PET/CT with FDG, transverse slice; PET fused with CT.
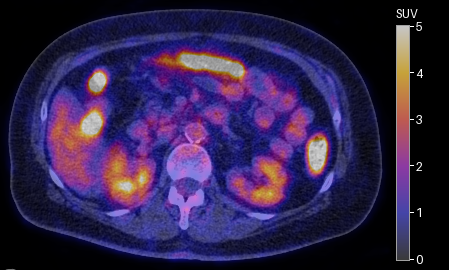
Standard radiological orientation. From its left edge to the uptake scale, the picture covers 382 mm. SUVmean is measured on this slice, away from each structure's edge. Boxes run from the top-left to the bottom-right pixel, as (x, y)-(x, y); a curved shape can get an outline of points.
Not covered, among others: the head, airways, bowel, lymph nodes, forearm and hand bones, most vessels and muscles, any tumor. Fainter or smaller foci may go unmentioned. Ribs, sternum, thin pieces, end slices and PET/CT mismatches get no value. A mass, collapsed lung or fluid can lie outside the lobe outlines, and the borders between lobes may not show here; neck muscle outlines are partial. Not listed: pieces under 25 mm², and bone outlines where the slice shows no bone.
Abdominal level.
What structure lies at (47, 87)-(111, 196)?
Liver, SUVmean 2.2 outside the focus.
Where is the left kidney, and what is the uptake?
At (226, 156)-(286, 206); SUVmean 3.0.
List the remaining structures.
Vertebrae (parts of two levels): (167, 143)-(211, 182) and (167, 187)-(175, 203) and (196, 188)-(205, 204) and (172, 194)-(197, 229); SUVmean 1.9
Inferior vena cava: (158, 125)-(174, 136)
Aorta: (184, 122)-(205, 139); SUVmean 2.3
Left ribs: (333, 108)-(339, 126) and (321, 171)-(332, 190) and (250, 213)-(274, 218)
Right kidney: (109, 148)-(155, 204); SUVmean 3.4
Right deep back muscles: (121, 202)-(177, 236); SUVmean 0.7
Left deep back muscles: (192, 202)-(249, 239); SUVmean 0.8
Right ribs: (41, 100)-(46, 119) and (49, 170)-(62, 187) and (106, 210)-(128, 215)
Pancreas: (144, 100)-(180, 122); SUVmean 1.3
Increased uptake in or close to the right kidney lies at (116, 180)-(133, 192) and (138, 173)-(145, 184); brightest of these: peak above SUV 5, the top of the scale.
A focus of increased uptake lies at the edge of the liver, at (81, 111)-(101, 136); peak above SUV 5, the top of the scale.
Further areas of uptake in the abdomen or pelvis: (308, 139)-(326, 171), (210, 57)-(243, 77) and (89, 72)-(105, 92); highest among them: peak above SUV 5, the top of the scale.